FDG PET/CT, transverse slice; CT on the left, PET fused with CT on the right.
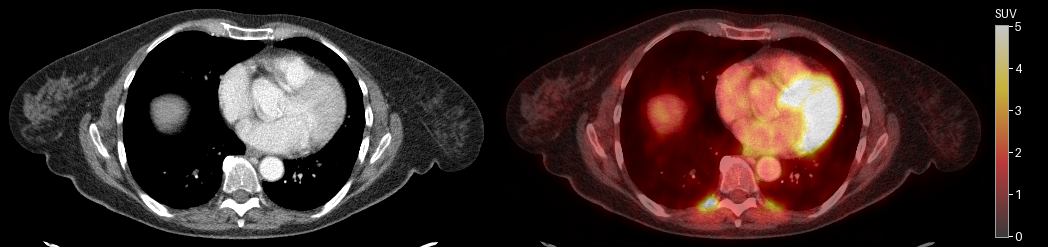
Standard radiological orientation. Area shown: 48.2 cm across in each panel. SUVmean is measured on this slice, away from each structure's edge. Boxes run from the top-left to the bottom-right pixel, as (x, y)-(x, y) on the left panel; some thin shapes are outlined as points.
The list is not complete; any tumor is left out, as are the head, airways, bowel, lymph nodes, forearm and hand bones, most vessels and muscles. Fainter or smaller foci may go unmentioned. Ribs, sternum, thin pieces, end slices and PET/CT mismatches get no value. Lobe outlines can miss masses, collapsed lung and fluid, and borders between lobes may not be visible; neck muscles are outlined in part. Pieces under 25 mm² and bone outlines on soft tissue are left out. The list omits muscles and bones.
Lower chest and upper abdomen.
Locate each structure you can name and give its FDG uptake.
Anatomy and uptake:
- Liver: (154, 99)-(182, 124)
- Left lower lobe: (263, 144)-(358, 209); SUVmean about 1.1
- Right lower lobe: (123, 99)-(244, 208); SUVmean about 0.9
- Right middle lobe: (128, 32)-(262, 111); SUVmean about 0.6
- Left upper lobe: outline (293, 38) (310, 39) (332, 50) (358, 82) (364, 110) (358, 149) (349, 144) (330, 143) (348, 114) (348, 93) (339, 76) (324, 61) (302, 47) (276, 44); SUVmean about 0.6
- Myocardium: outline (317, 73) (338, 79) (344, 88) (347, 109) (341, 126) (329, 141) (302, 149) (302, 142) (324, 132) (333, 121) (337, 109) (336, 93) (330, 84) (322, 81) (294, 100) (286, 95) (286, 88); over SUV 5, where the scale ends
- Left atrium: (240, 116)-(301, 151); SUVmean about 2.4
- Right atrium: (216, 62)-(252, 123); SUVmean about 2.1
- Left ventricle: (276, 82)-(336, 141); over SUV 5, where the scale ends
- Right ventricle: (260, 53)-(318, 89); SUVmean about 2.3
- Aorta: (251, 79)-(281, 112) and (259, 156)-(284, 181); SUVmean about 2.1
There is a focus of increased uptake in the chest, right of the midline, next to the right lower lobe (peak over SUV 5, where the scale ends), at (204, 197)-(219, 208).